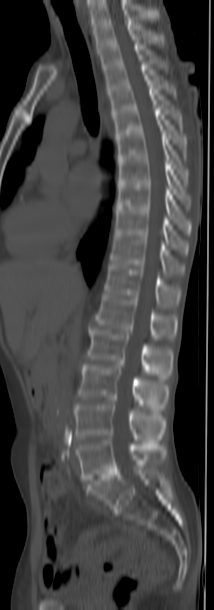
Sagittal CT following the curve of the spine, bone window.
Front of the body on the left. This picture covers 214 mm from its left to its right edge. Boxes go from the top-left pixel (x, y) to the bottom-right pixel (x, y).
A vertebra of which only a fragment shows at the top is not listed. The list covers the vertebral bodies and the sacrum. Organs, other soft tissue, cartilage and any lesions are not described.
T1: (91, 5) to (109, 24). T2 at (95, 25) to (115, 44). T3 at (99, 45) to (122, 64). T4 at (105, 69) to (128, 89). The T5 vertebra is at (110, 90) to (135, 109). T6 at (115, 115) to (142, 134). T7: (118, 135) to (146, 159). T8 at (119, 160) to (150, 184). The T9 vertebra is at (118, 185) to (150, 206). The T10 vertebra is at (116, 210) to (148, 234). The T11 vertebra is at (112, 239) to (145, 264). The T12 vertebra is at (106, 268) to (142, 294). L1 at (97, 299) to (136, 329). The L2 vertebra is at (90, 330) to (126, 359). The L3 vertebra is at (81, 365) to (118, 399). The L4 vertebra is at (75, 405) to (112, 434). L5: (77, 443) to (114, 479). The sacrum and coccyx are at (87, 465) to (186, 589).